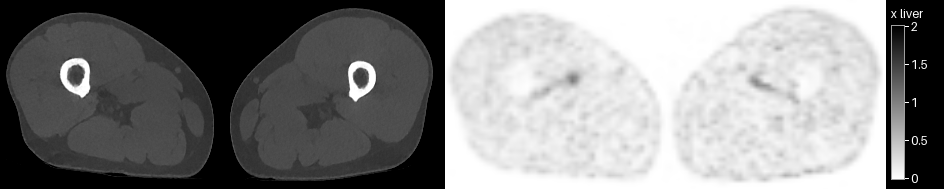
[18F]FDG PET/CT, axial view (bone window); left: CT; right: PET, darker meaning more uptake.
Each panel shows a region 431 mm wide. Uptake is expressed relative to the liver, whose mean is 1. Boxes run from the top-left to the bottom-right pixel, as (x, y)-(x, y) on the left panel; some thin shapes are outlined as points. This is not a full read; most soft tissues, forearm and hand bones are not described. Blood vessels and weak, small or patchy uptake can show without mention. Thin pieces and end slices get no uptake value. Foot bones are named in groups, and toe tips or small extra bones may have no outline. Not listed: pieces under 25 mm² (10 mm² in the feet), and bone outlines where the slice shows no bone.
Thighs.
Left femur (348, 59)-(376, 101): mean uptake 0.1 times the liver's. Right femur (59, 56)-(90, 96): mean uptake 0.1 times the liver's.